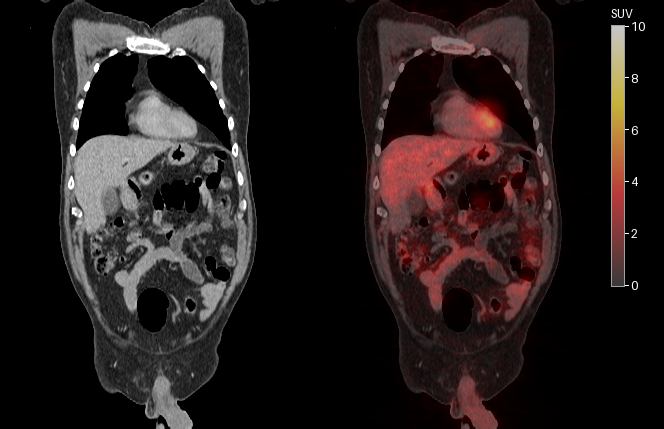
18F-FDG PET/CT, coronal slice; CT on the left, PET fused with CT on the right.
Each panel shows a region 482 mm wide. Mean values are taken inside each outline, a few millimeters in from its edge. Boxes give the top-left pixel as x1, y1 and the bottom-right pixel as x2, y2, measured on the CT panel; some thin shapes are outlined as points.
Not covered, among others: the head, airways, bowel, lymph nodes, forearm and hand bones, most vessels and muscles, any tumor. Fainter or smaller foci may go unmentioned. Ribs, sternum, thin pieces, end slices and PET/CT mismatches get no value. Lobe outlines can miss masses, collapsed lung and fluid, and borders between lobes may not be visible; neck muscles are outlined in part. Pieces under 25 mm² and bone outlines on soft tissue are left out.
The plane lies in the front part of the trunk.
Gallbladder, x1=101 y1=187 x2=118 y2=214, SUVmean 1.1, below the liver. Liver, x1=73 y1=135 x2=175 y2=233, SUVmean 2.5. Right lower lobe at x1=76 y1=144 x2=80 y2=147. Right middle lobe, x1=77 y1=99 x2=128 y2=143, SUVmean 0.3, well below the liver. Left upper lobe x1=148 y1=56 x2=229 y2=147: SUVmean 0.3, well below the liver. Right upper lobe, x1=85 y1=52 x2=136 y2=100, SUVmean 0.3, well below the liver. Stomach, x1=167 y1=142 x2=194 y2=164 and x1=139 y1=172 x2=152 y2=183, SUVmean 2.1, below the liver. Myocardium, x1=164 y1=107 x2=198 y2=140, SUVmean 2.9, above the liver. Left ventricle, x1=173 y1=114 x2=194 y2=136, SUVmean 3.8, above the liver. Right ventricle x1=131 y1=90 x2=175 y2=140: SUVmean 1.6, below the liver. Portal and splenic vein: x1=123 y1=157 x2=128 y2=160. The sternum is at x1=132 y1=37 x2=168 y2=53. Right ribs: x1=109 y1=49 x2=116 y2=55 and x1=94 y1=64 x2=97 y2=72 and x1=84 y1=82 x2=88 y2=91 and x1=78 y1=99 x2=81 y2=108 and x1=73 y1=118 x2=78 y2=128 and x1=70 y1=144 x2=74 y2=154 and x1=68 y1=176 x2=72 y2=186 and x1=72 y1=208 x2=80 y2=216. The left ribs are at x1=176 y1=49 x2=185 y2=55 and x1=198 y1=66 x2=204 y2=72 and x1=211 y1=81 x2=216 y2=89 and x1=219 y1=99 x2=224 y2=108 and x1=228 y1=118 x2=233 y2=128 and x1=232 y1=142 x2=237 y2=154 and x1=238 y1=170 x2=242 y2=183 and x1=243 y1=199 x2=245 y2=207.